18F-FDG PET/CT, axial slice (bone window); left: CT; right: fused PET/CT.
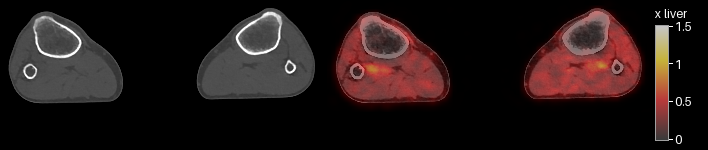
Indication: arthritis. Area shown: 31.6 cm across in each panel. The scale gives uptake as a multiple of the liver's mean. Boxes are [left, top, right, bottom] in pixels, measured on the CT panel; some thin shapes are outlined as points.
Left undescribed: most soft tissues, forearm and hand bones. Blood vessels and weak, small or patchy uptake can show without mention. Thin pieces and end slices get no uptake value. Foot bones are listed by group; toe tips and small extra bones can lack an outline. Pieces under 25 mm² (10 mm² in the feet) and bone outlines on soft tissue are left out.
The slice passes through the lower legs.
Outlined structures:
- Left fibula: [284, 59, 296, 73]
- Right fibula: [23, 64, 36, 78]
- Left tibia: [235, 10, 282, 55]; mean uptake 0.1 times the liver's
- Right tibia: [33, 15, 81, 58]; mean uptake 0.1 times the liver's